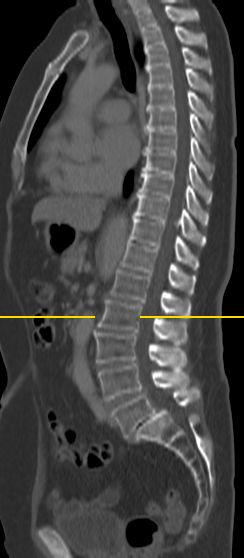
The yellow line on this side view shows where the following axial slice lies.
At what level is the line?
The slice is at L2.
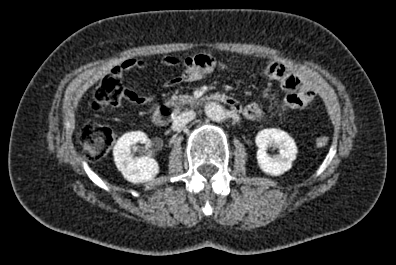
Transverse CT slice, soft-tissue window.
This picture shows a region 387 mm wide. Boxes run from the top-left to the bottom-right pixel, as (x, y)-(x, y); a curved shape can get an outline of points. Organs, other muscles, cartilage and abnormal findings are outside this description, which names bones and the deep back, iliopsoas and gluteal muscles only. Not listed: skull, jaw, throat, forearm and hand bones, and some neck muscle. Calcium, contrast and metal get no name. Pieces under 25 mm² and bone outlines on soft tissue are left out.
| Structure | Location |
|---|---|
| part of L1 | (213, 181)-(221, 191) and (194, 181)-(202, 191) and (203, 203)-(210, 213) |
| L2 vertebra | (171, 125)-(235, 193) |
| left 11th rib | (319, 148)-(335, 173) |
| right 11th rib | (83, 161)-(105, 188) |
| left deep back muscles | (216, 186)-(279, 225) |
| right deep back muscles | (142, 186)-(201, 224) |
| left psoas | (233, 140)-(244, 171) |
| right psoas | (169, 140)-(181, 173) |